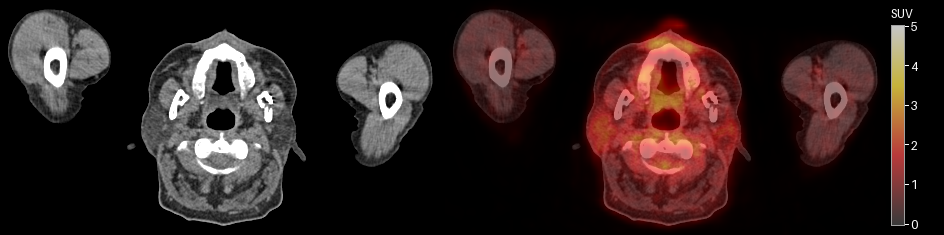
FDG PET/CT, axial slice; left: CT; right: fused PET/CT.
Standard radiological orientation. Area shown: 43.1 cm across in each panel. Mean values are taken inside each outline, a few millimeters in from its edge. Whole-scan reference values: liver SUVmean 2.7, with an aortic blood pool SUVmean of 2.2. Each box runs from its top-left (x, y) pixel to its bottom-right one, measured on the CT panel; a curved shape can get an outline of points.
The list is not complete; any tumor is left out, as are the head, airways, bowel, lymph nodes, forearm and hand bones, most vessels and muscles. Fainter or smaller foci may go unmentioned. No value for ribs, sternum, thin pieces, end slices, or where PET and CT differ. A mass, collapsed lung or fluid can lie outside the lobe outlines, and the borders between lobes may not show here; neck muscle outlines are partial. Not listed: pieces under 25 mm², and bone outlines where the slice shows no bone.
Level of the upper cervical spine.
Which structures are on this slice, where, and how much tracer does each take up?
Outlined structures:
Left humerus: (379, 81) to (401, 119); SUVmean about 0.6
Right humerus: (44, 46) to (66, 87); SUVmean about 0.6
Cervical vertebrae (parts of two levels): (196, 138) to (211, 157) and (231, 140) to (247, 157) and (214, 140) to (228, 151) and (177, 141) to (187, 150) and (203, 166) to (233, 173)